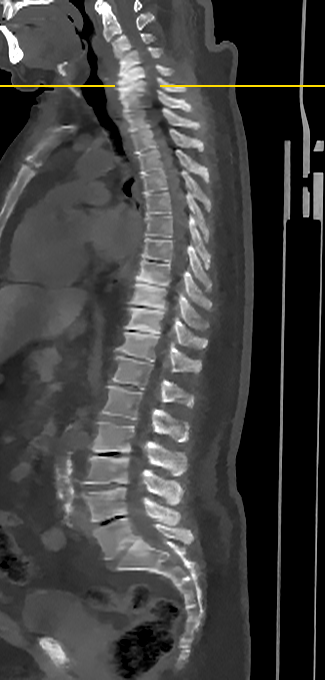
Sagittal CT along the spine; the yellow line, broken over the vertebra, marks the level of the next picture.
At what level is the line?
The line runs through the body of C6.
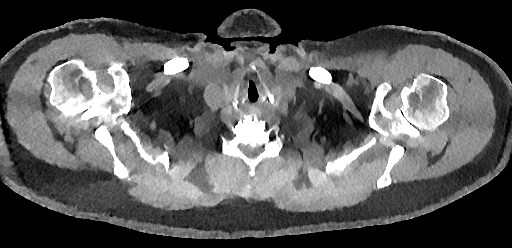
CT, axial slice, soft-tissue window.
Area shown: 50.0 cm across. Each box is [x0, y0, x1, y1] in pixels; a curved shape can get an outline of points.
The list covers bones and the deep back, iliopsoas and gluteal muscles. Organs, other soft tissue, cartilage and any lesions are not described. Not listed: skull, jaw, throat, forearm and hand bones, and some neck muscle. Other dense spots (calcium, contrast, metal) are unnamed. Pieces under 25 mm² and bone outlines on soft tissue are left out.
The C6 vertebra is at outline 255,117 260,117 267,131 277,127 280,139 272,132 268,141 261,144 238,142 234,145 250,160 257,159 264,151 278,153 260,160 254,168 254,182 249,185 249,165 238,156 222,153 227,145 221,137 231,143 235,134 227,127 237,128 239,120 250,119 249,126 254,127. Part of C7: [265, 140, 284, 152]. Left clavicle at [308, 65, 331, 83]. Right clavicle: [166, 56, 189, 73]. Left humerus: [401, 74, 449, 129]. Right humerus: [49, 59, 99, 115]. The left scapula is at outline 384,85 389,87 381,100 384,109 390,113 403,111 413,125 423,130 418,136 407,135 400,140 404,152 389,171 389,184 376,188 388,156 388,146 383,142 359,156 346,170 327,172 330,163 354,154 371,140 381,138 381,134 371,126 371,113. The right scapula is at outline 113,64 119,64 128,76 129,109 119,117 119,122 131,131 132,138 137,140 149,159 165,157 166,170 160,164 140,161 129,141 120,138 119,153 129,170 128,178 121,178 116,175 112,153 96,138 98,125 95,120 78,119 78,114 95,101 100,91 113,92 115,82 109,72. Left deep back muscles (part) at [258, 158, 290, 193]. Right deep back muscles (part) at [209, 157, 243, 187].